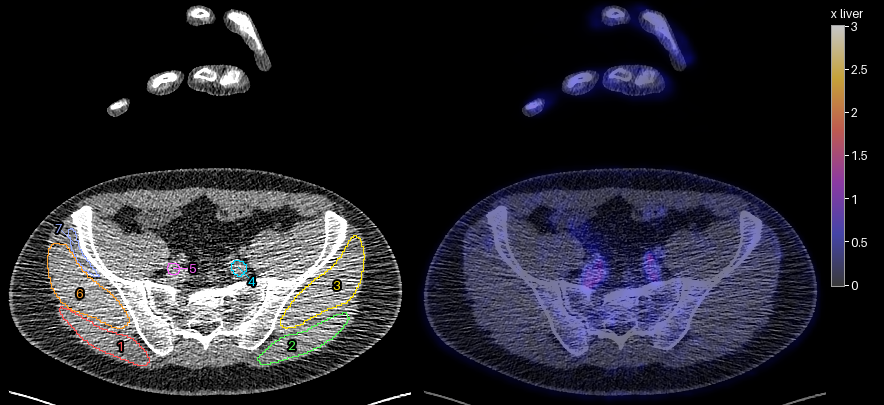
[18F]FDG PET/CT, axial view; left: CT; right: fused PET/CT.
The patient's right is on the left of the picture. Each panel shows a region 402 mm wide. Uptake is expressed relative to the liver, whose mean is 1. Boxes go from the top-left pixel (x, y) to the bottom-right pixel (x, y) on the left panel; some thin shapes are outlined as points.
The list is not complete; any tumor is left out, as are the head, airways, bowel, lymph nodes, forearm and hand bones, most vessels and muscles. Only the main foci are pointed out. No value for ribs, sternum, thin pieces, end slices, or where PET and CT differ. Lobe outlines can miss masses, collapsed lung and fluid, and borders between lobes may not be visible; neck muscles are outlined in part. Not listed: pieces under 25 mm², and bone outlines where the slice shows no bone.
Pelvic level.
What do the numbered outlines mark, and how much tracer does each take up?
1: right gluteus maximus, mean uptake 0.2 times the liver's
2: left gluteus maximus, mean uptake 0.2 times the liver's
3: left gluteus medius, mean uptake 0.2 times the liver's
4: left iliac vein
5: right iliac vein
6: right gluteus medius, mean uptake 0.2 times the liver's
7: right gluteus minimus
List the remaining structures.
Left iliac artery: (239, 248) to (247, 256)
Right iliac artery: (173, 254) to (186, 263)
Left deep back muscles: (211, 338) to (239, 364); mean uptake 0.1 times the liver's
Right deep back muscles: (174, 340) to (199, 365); mean uptake 0.1 times the liver's
Left iliopsoas: (247, 218) to (324, 276); mean uptake 0.2 times the liver's
Right iliopsoas: (94, 220) to (167, 277); mean uptake 0.2 times the liver's
Left ilium: outline (327, 211) (335, 212) (346, 221) (343, 245) (323, 267) (293, 291) (276, 317) (269, 336) (258, 347) (252, 350) (239, 347) (245, 326) (264, 302) (265, 278) (286, 280) (307, 268) (321, 254); mean uptake 0.3 times the liver's
Right ilium: outline (87, 204) (92, 208) (93, 242) (102, 259) (128, 280) (146, 281) (147, 305) (163, 320) (172, 338) (169, 353) (157, 354) (148, 347) (116, 286) (83, 254) (71, 215); mean uptake 0.3 times the liver's
Sacrum: (145, 278) to (266, 350); mean uptake 0.4 times the liver's